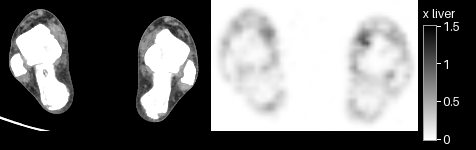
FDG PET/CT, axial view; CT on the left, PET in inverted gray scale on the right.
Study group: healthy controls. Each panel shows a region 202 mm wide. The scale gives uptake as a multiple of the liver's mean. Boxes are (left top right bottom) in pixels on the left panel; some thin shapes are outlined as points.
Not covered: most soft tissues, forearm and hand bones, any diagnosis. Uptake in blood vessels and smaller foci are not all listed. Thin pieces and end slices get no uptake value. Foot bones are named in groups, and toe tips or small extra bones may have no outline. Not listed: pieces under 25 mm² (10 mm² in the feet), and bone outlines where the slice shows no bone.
Ankle or foot level.
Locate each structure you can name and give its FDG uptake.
Structures:
Left fibula: (180 60 195 84); about 0.1 x liver
Right fibula: (11 53 26 75); about 0.1 x liver
Left tarsal bones: (141 29 188 117); about 0.1 x liver
Right tarsal bones: (17 24 68 109); about 0.1 x liver